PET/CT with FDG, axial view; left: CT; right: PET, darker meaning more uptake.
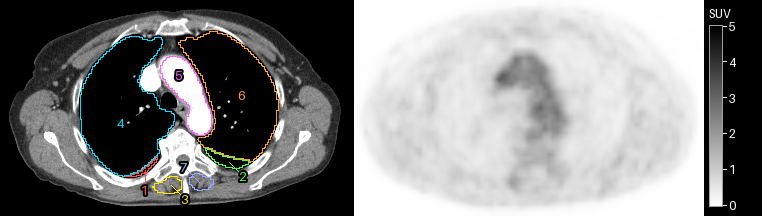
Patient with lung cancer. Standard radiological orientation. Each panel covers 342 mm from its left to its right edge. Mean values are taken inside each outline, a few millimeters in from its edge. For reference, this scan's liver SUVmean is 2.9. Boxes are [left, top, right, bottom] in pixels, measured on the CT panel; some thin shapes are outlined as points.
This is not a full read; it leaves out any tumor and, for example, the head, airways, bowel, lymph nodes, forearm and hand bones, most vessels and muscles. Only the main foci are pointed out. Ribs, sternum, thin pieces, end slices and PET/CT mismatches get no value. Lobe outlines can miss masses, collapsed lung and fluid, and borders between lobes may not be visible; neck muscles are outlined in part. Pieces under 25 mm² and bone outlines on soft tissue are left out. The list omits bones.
Thoracic level.
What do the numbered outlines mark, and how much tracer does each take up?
1: right lower lobe
2: left lower lobe
3: right deep back muscles, SUVmean about 1.1
4: right upper lobe, SUVmean about 0.6, well below the liver
5: aorta, SUVmean about 2.2, below the liver
6: left upper lobe, SUVmean about 0.5, well below the liver
7: left deep back muscles, SUVmean about 1.0